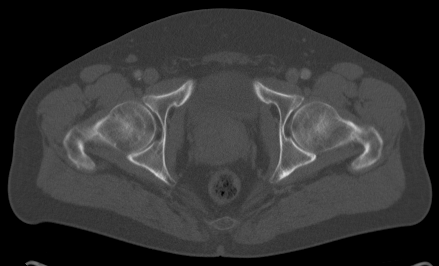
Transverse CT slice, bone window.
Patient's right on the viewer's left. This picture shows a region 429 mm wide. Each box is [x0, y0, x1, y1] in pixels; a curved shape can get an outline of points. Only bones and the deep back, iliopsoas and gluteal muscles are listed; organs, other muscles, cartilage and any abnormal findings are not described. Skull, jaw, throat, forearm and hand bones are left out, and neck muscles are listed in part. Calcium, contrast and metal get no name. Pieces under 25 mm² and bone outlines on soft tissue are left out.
Pelvis.
Labeled structures:
Left hip bone around the acetabulum: outline 254,79 269,89 304,98 301,108 288,115 284,128 289,136 293,135 313,149 316,157 276,183 269,182 269,178 280,154 278,113 252,92
Right hip bone around the acetabulum: outline 188,79 194,81 193,92 181,106 172,109 167,118 165,166 173,179 168,185 126,156 132,149 145,146 160,129 158,116 141,105 145,105 143,96 171,92
Coccyx or lowest sacrum: [214, 216, 234, 228]
Left femur: [290, 100, 382, 170]
Right femur: [63, 101, 155, 170]
Left gluteus maximus: [240, 163, 401, 242]
Right gluteus maximus: outline 54,164 77,175 119,179 153,193 187,213 196,224 199,235 196,239 185,239 124,212 63,199 46,188 46,173
Right gluteus medius: [41, 115, 65, 154]
Left iliopsoas: [314, 73, 347, 108]
Right iliopsoas: [97, 75, 130, 97]